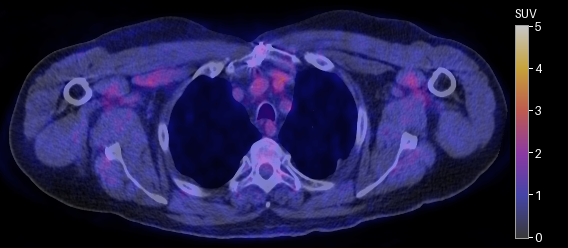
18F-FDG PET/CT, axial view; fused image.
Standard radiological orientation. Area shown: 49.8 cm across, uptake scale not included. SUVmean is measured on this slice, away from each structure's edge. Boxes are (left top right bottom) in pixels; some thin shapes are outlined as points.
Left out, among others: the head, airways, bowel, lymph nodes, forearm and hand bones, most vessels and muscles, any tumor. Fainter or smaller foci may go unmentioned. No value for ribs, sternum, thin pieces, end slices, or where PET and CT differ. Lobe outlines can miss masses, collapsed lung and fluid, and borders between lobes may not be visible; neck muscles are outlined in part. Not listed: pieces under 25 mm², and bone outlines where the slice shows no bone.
Chest.
[{"structure": "left lower lobe", "location": "(302 170 329 177)"}, {"structure": "left upper lobe", "location": "(279 70 355 172)", "uptake": "SUVmean 0.5"}, {"structure": "right upper lobe", "location": "(170 78 260 186)", "uptake": "SUVmean 0.5"}, {"structure": "left deep back muscles", "location": "(272 185 301 208)", "uptake": "SUVmean 0.8"}, {"structure": "right deep back muscles", "location": "(230 187 261 209)", "uptake": "SUVmean 0.9"}, {"structure": "left humerus", "location": "(428 67 455 96)", "uptake": "SUVmean 0.5"}, {"structure": "right humerus", "location": "(64 77 91 104)", "uptake": "SUVmean 0.6"}, {"structure": "left scapula", "location": "outline 404,132 415,136 415,146 412,149 404,149 399,154 394,167 380,182 363,195 357,195 359,191 374,183 393,164", "uptake": "SUVmean 1.0"}, {"structure": "right scapula", "location": "outline 115,142 119,145 128,172 144,189 162,196 166,201 164,203 156,201 137,186 119,161 108,159 105,150"}, {"structure": "sternum", "location": "(230 42 295 71)"}, {"structure": "vertebrae (parts of three levels)", "location": "(252 138 283 154) and (250 145 266 152) and outline 252,156 278,159 278,168 294,179 298,189 278,181 268,191 255,183 235,191 236,182 252,172"}, {"structure": "right ribs", "location": "(192 62 221 78) and (159 124 168 151) and (229 157 248 188) and (175 179 209 195)"}, {"structure": "left ribs", "location": "(306 53 334 71) and (356 108 366 147) and outline 285,155 299,173 315,181 331,182 331,186 325,189 307,189 301,186 283,166"}]